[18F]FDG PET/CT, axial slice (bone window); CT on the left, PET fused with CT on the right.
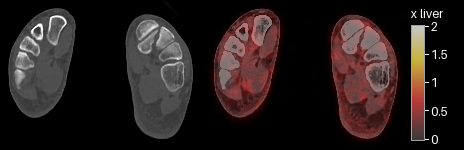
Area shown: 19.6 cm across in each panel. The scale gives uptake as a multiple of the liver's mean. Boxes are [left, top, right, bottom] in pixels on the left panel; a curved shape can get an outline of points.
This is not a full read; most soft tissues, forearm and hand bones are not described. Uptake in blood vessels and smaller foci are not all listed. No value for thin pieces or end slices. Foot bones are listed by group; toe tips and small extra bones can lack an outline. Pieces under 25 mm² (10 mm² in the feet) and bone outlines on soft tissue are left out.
The slice passes through the ankles or feet.
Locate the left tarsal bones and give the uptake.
At [138, 28, 184, 90]; about 0.1 x liver.
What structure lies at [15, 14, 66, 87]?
Right metatarsals, about 0.2 x liver.
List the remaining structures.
Left metatarsals: [138, 19, 172, 38]